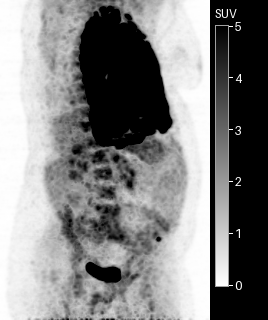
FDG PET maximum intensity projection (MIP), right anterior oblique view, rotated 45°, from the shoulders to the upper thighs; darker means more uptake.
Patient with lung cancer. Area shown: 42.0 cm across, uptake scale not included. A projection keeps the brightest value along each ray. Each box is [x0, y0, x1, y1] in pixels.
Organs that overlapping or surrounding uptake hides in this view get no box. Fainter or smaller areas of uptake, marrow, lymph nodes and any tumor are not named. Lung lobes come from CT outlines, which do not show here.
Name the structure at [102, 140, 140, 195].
Left kidney, peak above SUV 5, the top of the scale.
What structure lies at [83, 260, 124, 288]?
Urinary bladder, peak above SUV 5, the top of the scale.
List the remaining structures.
Right kidney: [61, 133, 95, 186]; peak above SUV 5, the top of the scale
An area of increased uptake lies at the levels from the chest down to the abdomen, left of the midline, covering [72, 5, 173, 150]; peak above SUV 5, the top of the scale.
Further areas of uptake project over the abdomen or pelvis at [155, 236, 161, 242]; peak above SUV 5, the top of the scale.